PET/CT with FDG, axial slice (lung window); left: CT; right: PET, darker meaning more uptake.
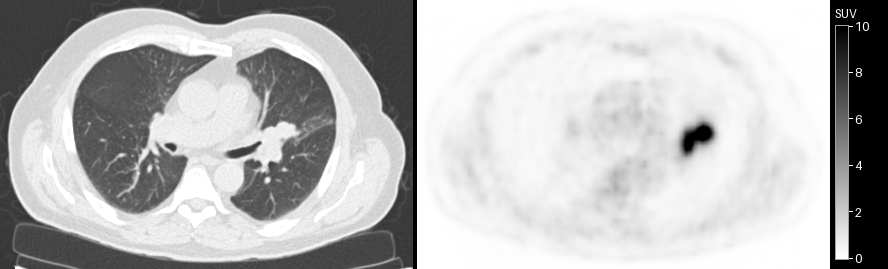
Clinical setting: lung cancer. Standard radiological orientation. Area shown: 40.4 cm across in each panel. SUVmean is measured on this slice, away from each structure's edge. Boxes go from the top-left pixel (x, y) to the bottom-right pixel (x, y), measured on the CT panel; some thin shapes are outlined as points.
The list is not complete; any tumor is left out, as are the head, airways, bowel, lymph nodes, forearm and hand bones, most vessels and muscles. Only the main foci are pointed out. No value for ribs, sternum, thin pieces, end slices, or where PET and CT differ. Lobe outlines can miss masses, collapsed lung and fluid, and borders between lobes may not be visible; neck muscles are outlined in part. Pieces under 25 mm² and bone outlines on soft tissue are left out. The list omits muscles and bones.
Thoracic level.
On this slice:
- Lower lobe of the left lung: (231, 128) to (335, 221); mean SUV 0.5
- Lower lobe of the right lung: (73, 96) to (187, 213); mean SUV 0.5
- Middle lobe of the right lung: (76, 71) to (146, 132); mean SUV 0.4
- Upper lobe of the left lung: (236, 48) to (335, 140); mean SUV 0.5
- Upper lobe of the right lung: outline (142, 45) (156, 45) (185, 56) (213, 56) (212, 60) (182, 79) (162, 113) (156, 113) (150, 121) (149, 135) (143, 133) (147, 127) (142, 105) (133, 88) (119, 76) (90, 70) (108, 54); mean SUV 0.4
- Aorta: (177, 81) to (216, 118) and (214, 162) to (242, 192); mean SUV 1.4
- Pulmonary artery: (160, 84) to (246, 146) and (265, 144) to (279, 160); mean SUV 1.3
There is a focus of increased uptake in the left lung field, in or next to the upper lobe of the left lung (peak above the display maximum of SUV 10), at (261, 118) to (299, 156).